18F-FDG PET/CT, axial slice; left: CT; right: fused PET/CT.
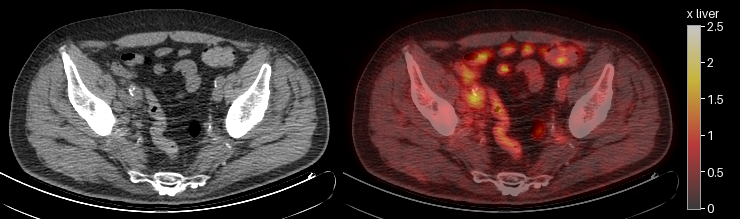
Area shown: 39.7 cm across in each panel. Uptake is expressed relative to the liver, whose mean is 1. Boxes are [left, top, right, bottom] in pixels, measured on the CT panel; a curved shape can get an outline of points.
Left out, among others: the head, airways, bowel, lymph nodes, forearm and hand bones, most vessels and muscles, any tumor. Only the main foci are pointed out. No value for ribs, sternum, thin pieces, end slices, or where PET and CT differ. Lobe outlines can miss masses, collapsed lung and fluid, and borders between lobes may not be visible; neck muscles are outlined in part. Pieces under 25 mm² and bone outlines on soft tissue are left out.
The slice passes through the pelvis.
The left iliac artery is at [214, 76, 224, 86]. Right iliac artery: [129, 87, 140, 98]. Left iliac vein: [212, 86, 222, 101]. Right iliac vein: [119, 91, 131, 102]. Left gluteus maximus outline 310,125 309,144 297,157 244,176 219,189 210,188 210,182 222,170 245,154 277,144: mean uptake 0.3 times the liver's. The right gluteus maximus is at [30, 133, 129, 188], mean uptake 0.3 times the liver's. Left gluteus medius outline 286,67 297,71 308,85 312,104 310,123 278,139 252,145 254,139 279,124 293,105 295,93: mean uptake 0.3 times the liver's. Right gluteus medius, [28, 67, 66, 138] and [84, 141, 90, 145], mean uptake 0.4 times the liver's. Left gluteus minimus [258, 64, 288, 131]: mean uptake 0.3 times the liver's. Right gluteus minimus, outline 55,61 60,63 62,70 64,98 85,121 88,130 68,122 50,101 50,74, mean uptake 0.4 times the liver's. Left iliopsoas [223, 50, 265, 99]: mean uptake 0.3 times the liver's. Right iliopsoas [71, 51, 114, 101]: mean uptake 0.5 times the liver's. The left ilium is at [226, 64, 270, 137], mean uptake 0.5 times the liver's. The right ilium is at outline 63,53 73,64 82,84 109,107 113,122 108,134 100,135 94,131 74,108 68,95, mean uptake 0.6 times the liver's. The sacrum is at [129, 171, 207, 195], mean uptake 0.3 times the liver's.